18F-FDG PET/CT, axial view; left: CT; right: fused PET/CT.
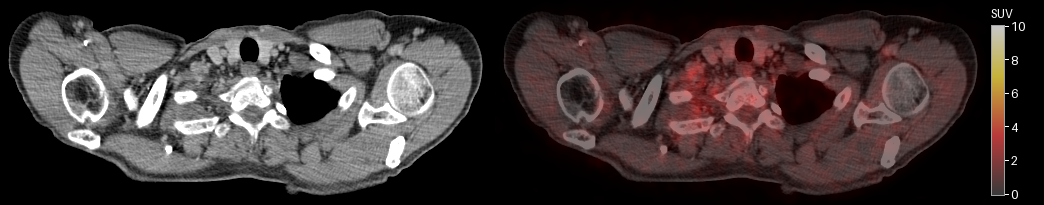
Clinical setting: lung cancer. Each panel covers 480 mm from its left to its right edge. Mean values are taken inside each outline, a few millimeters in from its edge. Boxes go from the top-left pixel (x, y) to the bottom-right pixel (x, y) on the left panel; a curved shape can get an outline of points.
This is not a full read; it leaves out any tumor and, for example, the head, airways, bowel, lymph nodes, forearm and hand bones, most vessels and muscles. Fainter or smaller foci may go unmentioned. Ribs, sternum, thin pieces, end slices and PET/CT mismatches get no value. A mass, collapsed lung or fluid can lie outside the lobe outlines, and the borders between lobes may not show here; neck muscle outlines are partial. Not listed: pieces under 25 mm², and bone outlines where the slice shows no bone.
Level of the thoracic inlet.
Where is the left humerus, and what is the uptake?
At (386, 63) to (434, 116); SUVmean about 0.4.
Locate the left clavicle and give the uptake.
At (311, 44) to (331, 66); SUVmean about 0.8.
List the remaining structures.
Left deep back muscles: (261, 128) to (293, 159); SUVmean about 0.9
Left thyroid lobe: (255, 37) to (272, 63)
Right deep back muscles: (216, 126) to (247, 154); SUVmean about 1.1
Vertebrae (parts of three levels): (233, 77) to (256, 88) and (231, 85) to (269, 110) and (264, 109) to (289, 128) and (230, 114) to (266, 141) and (216, 125) to (229, 136); SUVmean about 2.0
Right thyroid lobe: (225, 39) to (239, 63)
Right clavicle: (131, 77) to (165, 127); SUVmean about 0.3
Left ribs: (314, 69) to (333, 81) and (339, 88) to (353, 108) and (276, 104) to (286, 114)
Right ribs: (174, 92) to (196, 102) and (219, 93) to (230, 101) and (176, 118) to (216, 133)
Left upper lobe: (281, 75) to (338, 122); SUVmean about 0.6
Left scapula: (358, 101) to (406, 125) and (386, 136) to (405, 166); SUVmean about 0.8
Right humerus: (62, 67) to (107, 123); SUVmean about 0.3
Right scapula: (69, 124) to (99, 148) and (125, 92) to (135, 108); SUVmean about 0.5